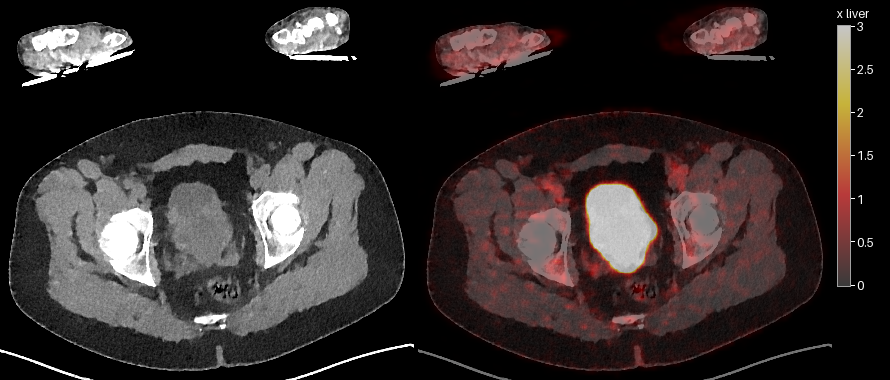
FDG PET/CT, axial view; CT on the left, PET fused with CT on the right.
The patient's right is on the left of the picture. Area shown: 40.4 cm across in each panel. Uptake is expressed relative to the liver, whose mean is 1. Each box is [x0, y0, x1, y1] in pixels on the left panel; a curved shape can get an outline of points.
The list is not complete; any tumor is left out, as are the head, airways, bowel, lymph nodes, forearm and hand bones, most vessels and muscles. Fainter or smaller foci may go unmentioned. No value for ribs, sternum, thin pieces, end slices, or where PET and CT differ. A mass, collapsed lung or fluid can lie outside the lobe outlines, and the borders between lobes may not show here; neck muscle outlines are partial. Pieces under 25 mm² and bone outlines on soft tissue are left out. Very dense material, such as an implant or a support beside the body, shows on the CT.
Pelvic level.
| Structure | Location | Uptake |
|---|---|---|
| urinary bladder | [169, 182, 231, 251] | peak over 3 x liver, where the scale ends |
| left external iliac or femoral artery | [259, 163, 270, 175] | - |
| right external iliac or femoral artery | [124, 179, 132, 189] | - |
| left external iliac or femoral vein | [250, 171, 263, 189] | - |
| right external iliac or femoral vein | [131, 183, 146, 199] | - |
| left gluteus maximus | [233, 234, 364, 330] | mean uptake 0.2 times the liver's |
| right gluteus maximus | [51, 257, 187, 339] | mean uptake 0.2 times the liver's |
| left gluteus medius | [318, 174, 357, 249] | mean uptake 0.3 times the liver's |
| right gluteus medius | [37, 193, 83, 265] | mean uptake 0.2 times the liver's |
| left gluteus minimus | [305, 174, 326, 241] | mean uptake 0.3 times the liver's |
| right gluteus minimus | outline 79,223 84,223 89,228 93,245 106,264 96,261 80,244 77,236 | mean uptake 0.2 times the liver's |
| left iliopsoas | [262, 153, 303, 190] | mean uptake 0.2 times the liver's |
| right iliopsoas | [97, 179, 133, 209] | mean uptake 0.3 times the liver's |
| left hip bone around the acetabulum | [251, 190, 303, 269] | mean uptake 0.3 times the liver's |
| right hip bone around the acetabulum | [111, 209, 154, 287] | mean uptake 0.4 times the liver's |
| sacrum | [195, 314, 224, 324] | - |
| left femur | [271, 204, 303, 235] | - |
| right femur | [99, 221, 138, 260] | mean uptake 0.1 times the liver's |
On PET there is increased uptake at [168, 184, 238, 272], in or next to the urinary bladder (peak over 3 x liver, where the scale ends).